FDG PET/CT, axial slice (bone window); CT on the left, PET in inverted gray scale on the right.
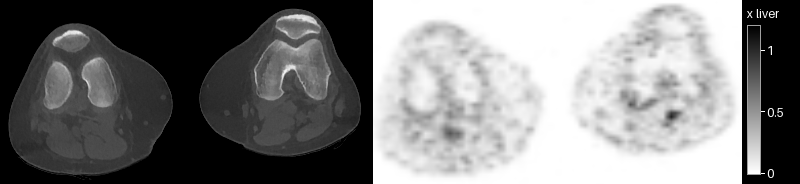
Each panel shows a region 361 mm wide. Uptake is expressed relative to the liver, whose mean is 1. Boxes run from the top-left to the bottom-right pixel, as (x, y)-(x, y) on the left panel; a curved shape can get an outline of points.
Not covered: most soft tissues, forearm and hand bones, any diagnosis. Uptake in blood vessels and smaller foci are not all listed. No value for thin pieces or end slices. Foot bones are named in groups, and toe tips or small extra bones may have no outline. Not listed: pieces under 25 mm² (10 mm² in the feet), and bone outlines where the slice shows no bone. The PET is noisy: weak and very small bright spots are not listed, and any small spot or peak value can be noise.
At or near the knees.
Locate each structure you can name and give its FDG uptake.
Anatomy and uptake:
- Left femur: (254, 37)-(331, 100); mean uptake 0.1 times the liver's
- Right femur: (80, 55)-(116, 108) and (43, 60)-(73, 111); mean uptake 0.1 times the liver's
- Left patella: (277, 14)-(320, 39); mean uptake 0.1 times the liver's
- Right patella: (52, 29)-(88, 51); mean uptake 0.2 times the liver's